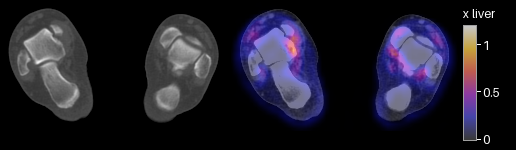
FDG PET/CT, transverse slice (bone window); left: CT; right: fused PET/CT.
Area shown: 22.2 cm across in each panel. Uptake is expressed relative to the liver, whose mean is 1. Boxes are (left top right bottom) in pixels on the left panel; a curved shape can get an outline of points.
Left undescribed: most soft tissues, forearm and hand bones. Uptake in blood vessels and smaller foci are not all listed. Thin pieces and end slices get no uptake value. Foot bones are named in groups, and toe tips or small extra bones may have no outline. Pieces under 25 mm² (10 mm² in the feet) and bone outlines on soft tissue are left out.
Ankle or foot level.
| Structure | Location | Uptake |
|---|---|---|
| left fibula | (192 53 210 78) | mean uptake 0.1 times the liver's |
| right fibula | (17 50 31 74) | mean uptake 0.1 times the liver's |
| left tibia | (160 27 203 50) | mean uptake 0.3 times the liver's |
| right tibia | (50 24 64 37) | - |
| left tarsal bones | (166 37 203 76) and (155 83 179 110) | mean uptake 0.1 times the liver's |
| right tarsal bones | (23 28 78 107) | mean uptake 0.1 times the liver's |